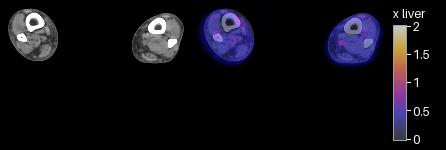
18F-FDG PET/CT, axial view; CT on the left, PET fused with CT on the right.
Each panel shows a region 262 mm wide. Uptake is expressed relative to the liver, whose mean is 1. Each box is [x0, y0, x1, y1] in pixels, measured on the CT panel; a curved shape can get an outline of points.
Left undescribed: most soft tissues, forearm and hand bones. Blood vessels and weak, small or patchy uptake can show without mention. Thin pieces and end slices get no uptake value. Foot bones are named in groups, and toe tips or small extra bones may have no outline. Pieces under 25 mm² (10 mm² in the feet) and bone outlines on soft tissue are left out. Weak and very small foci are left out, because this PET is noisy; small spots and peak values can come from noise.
The slice passes through the lower legs.
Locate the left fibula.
At [168, 38, 176, 47].
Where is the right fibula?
At [17, 33, 26, 41].
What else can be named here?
Left tibia: [148, 18, 165, 34]; mean uptake 0.1 times the liver's
Right tibia: [26, 13, 43, 31]; mean uptake 0.2 times the liver's